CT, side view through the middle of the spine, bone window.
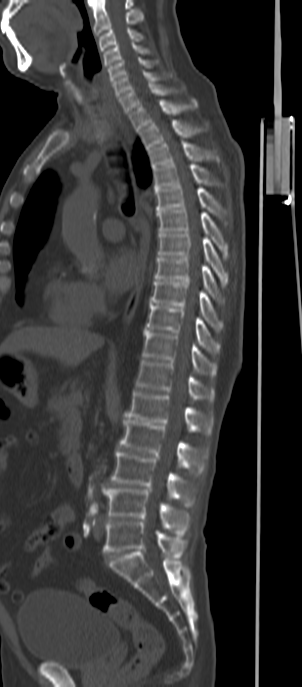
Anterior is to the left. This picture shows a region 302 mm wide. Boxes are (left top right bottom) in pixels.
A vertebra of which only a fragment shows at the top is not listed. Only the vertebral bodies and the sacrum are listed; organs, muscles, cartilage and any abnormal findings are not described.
The vertebral bodies shown are:
C2: (92 0 110 35) (only partly shown)
C3: (100 34 115 46)
C4: (104 49 119 62)
C5: (108 63 124 77)
C6: (114 79 128 92)
C7: (121 94 137 110)
T1: (130 110 149 127)
T2: (141 127 161 145)
T3: (149 147 169 164)
T4: (153 166 178 185)
T5: (156 188 183 209)
T6: (159 210 187 230)
T7: (159 234 190 254)
T8: (158 261 187 281)
T9: (153 282 186 305)
T10: (149 307 182 330)
T11: (143 333 177 359)
T12: (137 363 172 389)
L1: (131 393 167 422)
L2: (124 420 163 452)
L3: (114 453 154 485)
L4: (108 489 148 515)
L5: (106 522 142 551)
Sacrum and coccyx: (108 546 197 677)